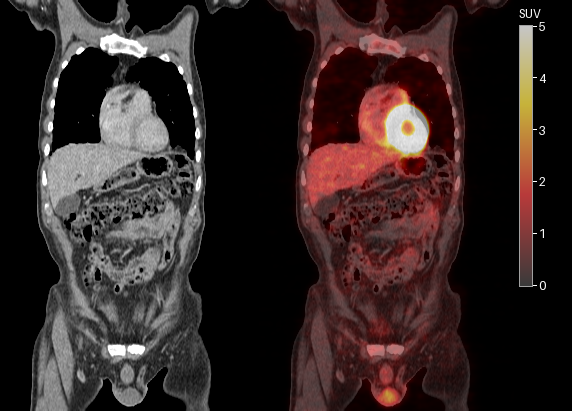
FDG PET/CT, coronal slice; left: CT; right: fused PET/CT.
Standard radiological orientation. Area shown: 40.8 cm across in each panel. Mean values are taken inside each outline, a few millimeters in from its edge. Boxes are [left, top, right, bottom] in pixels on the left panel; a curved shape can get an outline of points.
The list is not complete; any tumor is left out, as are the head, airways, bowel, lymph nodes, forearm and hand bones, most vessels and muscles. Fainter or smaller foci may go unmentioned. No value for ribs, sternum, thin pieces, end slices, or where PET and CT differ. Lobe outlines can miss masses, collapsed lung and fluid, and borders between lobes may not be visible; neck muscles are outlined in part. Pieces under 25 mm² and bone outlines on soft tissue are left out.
The plane lies in the front part of the trunk.
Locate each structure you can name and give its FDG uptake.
[{"structure": "gallbladder", "location": "[54, 193, 79, 215]", "uptake": "SUVmean 0.5"}, {"structure": "liver", "location": "[47, 143, 147, 207]", "uptake": "SUVmean 1.7"}, {"structure": "left lower lobe", "location": "[187, 148, 193, 153] and [172, 143, 178, 145]"}, {"structure": "right lower lobe", "location": "[65, 139, 79, 142] and [58, 141, 65, 145]"}, {"structure": "right middle lobe", "location": "[52, 86, 104, 145] and [91, 120, 99, 140] and [86, 131, 95, 142] and [80, 141, 84, 142]", "uptake": "SUVmean 0.6"}, {"structure": "left upper lobe", "location": "[126, 58, 194, 149]", "uptake": "SUVmean 0.6"}, {"structure": "right upper lobe", "location": "[57, 49, 116, 89]", "uptake": "SUVmean 0.5"}, {"structure": "stomach", "location": "[93, 154, 172, 192]", "uptake": "SUVmean 1.1"}, {"structure": "myocardium", "location": "[129, 113, 168, 151]", "uptake": "above SUV 5, the top of the scale"}, {"structure": "right atrium", "location": "[97, 90, 118, 136]", "uptake": "SUVmean 1.7"}, {"structure": "left ventricle", "location": "[139, 120, 163, 147]", "uptake": "above SUV 5, the top of the scale"}, {"structure": "right ventricle", "location": "[105, 94, 151, 147]", "uptake": "SUVmean 3.1"}, {"structure": "right femoral artery", "location": "[78, 338, 81, 348]"}, {"structure": "pulmonary artery", "location": "[136, 88, 148, 98]"}, {"structure": "left pubic bone near the pubic tubercle", "location": "[127, 343, 144, 354]"}, {"structure": "right pubic bone near the pubic tubercle", "location": "[108, 343, 124, 356]", "uptake": "SUVmean 1.2"}, {"structure": "sternum", "location": "[109, 34, 143, 57]"}, {"structure": "right ribs", "location": "[76, 47, 83, 53] and [61, 62, 66, 68] and [54, 79, 56, 85] and [51, 99, 53, 106] and [48, 122, 52, 130] and [44, 145, 48, 153] and [42, 171, 45, 183]"}, {"structure": "left ribs", "location": "[161, 54, 168, 61] and [178, 68, 182, 74] and [187, 84, 191, 95] and [193, 107, 196, 117] and [195, 129, 198, 136] and [196, 150, 200, 160] and [196, 176, 200, 189]"}]